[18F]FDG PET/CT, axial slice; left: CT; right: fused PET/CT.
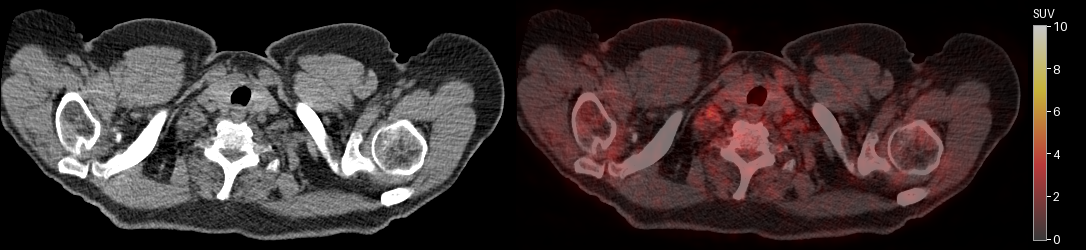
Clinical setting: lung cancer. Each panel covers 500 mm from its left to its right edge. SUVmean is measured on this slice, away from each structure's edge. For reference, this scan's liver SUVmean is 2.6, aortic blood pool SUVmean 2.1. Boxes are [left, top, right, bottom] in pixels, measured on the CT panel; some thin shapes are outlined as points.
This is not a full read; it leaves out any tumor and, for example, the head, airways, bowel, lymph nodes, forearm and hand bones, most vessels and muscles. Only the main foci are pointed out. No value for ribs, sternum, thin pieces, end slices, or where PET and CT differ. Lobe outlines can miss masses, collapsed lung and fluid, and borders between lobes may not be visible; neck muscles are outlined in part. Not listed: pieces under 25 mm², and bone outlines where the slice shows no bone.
Lower neck.
The left thyroid lobe is at [252, 89, 268, 112], SUVmean 1.5, below the liver. Right thyroid lobe [214, 84, 231, 111]: SUVmean 1.8, below the liver. The left deep back muscles (part) are at [237, 168, 271, 198], SUVmean 1.2. Right deep back muscles (part), [189, 159, 222, 191], SUVmean 1.2. Left clavicle, outline 300,104 307,106 318,118 329,153 338,162 341,173 330,167 300,118, SUVmean 0.7. Right clavicle outline 162,112 163,121 145,156 107,177 94,174 91,168 94,161 105,162 132,144: SUVmean 0.8. Left humerus, [372, 119, 426, 175], SUVmean 1.1. The right humerus is at [56, 91, 100, 154], SUVmean 1.4. Left scapula [340, 134, 377, 176] and [382, 187, 412, 205]: SUVmean 1.3. The right scapula is at [59, 153, 89, 177], SUVmean 1.3. Vertebrae (parts of two levels) outline 224,121 239,128 231,128 237,132 250,128 251,141 257,145 270,145 271,149 260,152 256,163 241,167 231,182 228,197 220,198 218,193 226,177 224,168 204,154 204,148 195,142 208,141 213,145 212,138 218,134 218,124 and [235, 124, 248, 129]: SUVmean 1.9.